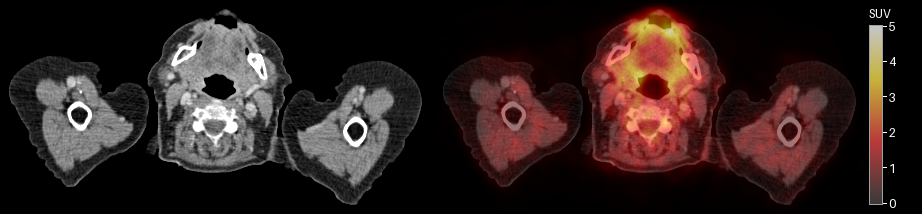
PET/CT with FDG, transverse slice; CT on the left, PET fused with CT on the right.
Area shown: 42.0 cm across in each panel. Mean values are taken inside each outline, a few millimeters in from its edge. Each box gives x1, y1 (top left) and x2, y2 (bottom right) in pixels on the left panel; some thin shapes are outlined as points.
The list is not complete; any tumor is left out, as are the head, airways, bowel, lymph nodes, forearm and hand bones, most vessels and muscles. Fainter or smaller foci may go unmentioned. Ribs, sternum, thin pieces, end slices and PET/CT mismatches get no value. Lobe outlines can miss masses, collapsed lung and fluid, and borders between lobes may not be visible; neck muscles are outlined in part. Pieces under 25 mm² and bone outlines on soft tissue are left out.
Level of the middle cervical spine.
On this slice:
Left humerus: x1=343 y1=117 x2=366 y2=147; SUVmean 0.6
Right humerus: x1=68 y1=101 x2=91 y2=130; SUVmean 0.6
Cervical vertebrae (parts of two levels): x1=194 y1=106 x2=237 y2=131 and x1=194 y1=121 x2=202 y2=129 and x1=209 y1=133 x2=220 y2=143
Focal uptake at the level of the middle of the neck, over 4 cm in front of the spine, at x1=230 y1=27 x2=241 y2=36: peak SUV 4.5 in this picture. A focus of increased uptake lies at the level of the middle of the neck, right of the midline, in front of the spine, at x1=202 y1=73 x2=207 y2=79; peak SUV 4.0 in this picture.